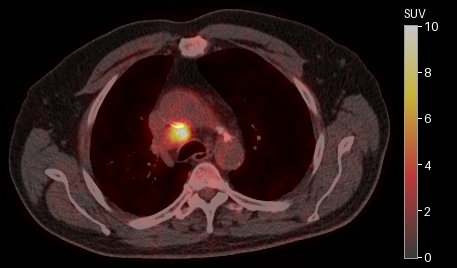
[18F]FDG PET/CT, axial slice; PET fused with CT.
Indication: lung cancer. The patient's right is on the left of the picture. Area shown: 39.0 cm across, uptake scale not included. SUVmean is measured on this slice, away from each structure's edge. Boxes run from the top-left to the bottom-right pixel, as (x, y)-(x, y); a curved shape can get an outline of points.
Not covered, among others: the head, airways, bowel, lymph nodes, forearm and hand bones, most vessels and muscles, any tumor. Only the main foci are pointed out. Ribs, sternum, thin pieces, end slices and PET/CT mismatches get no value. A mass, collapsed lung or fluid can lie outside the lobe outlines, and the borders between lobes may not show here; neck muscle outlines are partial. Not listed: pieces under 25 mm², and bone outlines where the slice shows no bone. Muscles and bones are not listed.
Thoracic level.
| Structure | Location | Uptake |
|---|---|---|
| left lower lobe | (229, 167)-(304, 200) | SUVmean 0.7 |
| right lower lobe | outline (173, 198) (170, 203) (161, 209) (147, 215) (134, 214) (117, 204) (133, 210) (145, 205) (164, 204) | - |
| left upper lobe | (199, 50)-(313, 172) | SUVmean 0.5 |
| right upper lobe | (91, 56)-(190, 209) | SUVmean 0.7 |
| aorta | (162, 93)-(207, 124) and (214, 136)-(244, 169) | SUVmean 1.6 |
Focal uptake in the chest, right of the midline, next to the aorta, at (162, 122)-(193, 146): peak SUV 9.8 in this picture.